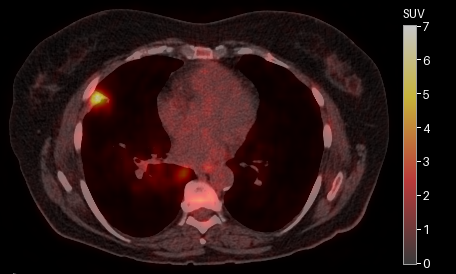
FDG PET/CT, axial view; fused image.
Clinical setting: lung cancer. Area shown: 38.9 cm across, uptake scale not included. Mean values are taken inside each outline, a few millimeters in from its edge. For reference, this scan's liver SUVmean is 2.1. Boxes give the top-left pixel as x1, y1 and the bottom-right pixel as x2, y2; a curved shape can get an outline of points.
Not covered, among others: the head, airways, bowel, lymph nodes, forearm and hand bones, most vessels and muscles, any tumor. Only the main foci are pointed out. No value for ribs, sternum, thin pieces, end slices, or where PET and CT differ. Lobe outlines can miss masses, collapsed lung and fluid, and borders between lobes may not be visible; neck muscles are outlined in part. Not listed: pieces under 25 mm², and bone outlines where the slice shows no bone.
The slice passes through the chest.
[{"structure": "lower lobe of the left lung", "location": "x1=225 y1=120 x2=323 y2=230", "uptake": "mean SUV 0.4, well below the liver"}, {"structure": "lower lobe of the right lung", "location": "x1=82 y1=112 x2=184 y2=236", "uptake": "mean SUV 0.5, well below the liver"}, {"structure": "middle lobe of the right lung", "location": "x1=91 y1=57 x2=181 y2=128", "uptake": "mean SUV 0.4, well below the liver"}, {"structure": "upper lobe of the left lung", "location": "x1=239 y1=55 x2=320 y2=142", "uptake": "mean SUV 0.3, well below the liver"}, {"structure": "heart muscle", "location": "x1=213 y1=88 x2=258 y2=137", "uptake": "mean SUV 0.9, below the liver"}, {"structure": "left atrium", "location": "x1=173 y1=126 x2=226 y2=167", "uptake": "mean SUV 1.2, below the liver"}, {"structure": "right atrium", "location": "x1=156 y1=91 x2=184 y2=134", "uptake": "mean SUV 1.1, below the liver"}, {"structure": "left ventricle", "location": "x1=208 y1=108 x2=223 y2=127"}, {"structure": "right ventricle", "location": "x1=176 y1=65 x2=241 y2=102", "uptake": "mean SUV 1.1, below the liver"}, {"structure": "aorta", "location": "x1=210 y1=165 x2=233 y2=190 and x1=188 y1=103 x2=203 y2=121", "uptake": "mean SUV 1.4, below the liver"}, {"structure": "left paraspinal muscles", "location": "x1=208 y1=228 x2=246 y2=247", "uptake": "mean SUV 0.6"}, {"structure": "right paraspinal muscles", "location": "x1=164 y1=228 x2=198 y2=250", "uptake": "mean SUV 0.7"}, {"structure": "left scapula", "location": "x1=328 y1=173 x2=342 y2=199"}, {"structure": "right scapula", "location": "x1=58 y1=172 x2=70 y2=190"}, {"structure": "sternum", "location": "x1=190 y1=47 x2=216 y2=58"}, {"structure": "vertebra", "location": "x1=185 y1=185 x2=218 y2=211 and x1=187 y1=219 x2=220 y2=231"}, {"structure": "right ribs", "location": "x1=127 y1=51 x2=146 y2=61 and x1=82 y1=78 x2=96 y2=99 and x1=74 y1=123 x2=81 y2=150 and outline 82,182 86,185 96,208 103,215 107,224 113,231 129,241 111,233 100,222 85,198 and x1=180 y1=204 x2=186 y2=222"}, {"structure": "left ribs", "location": "x1=265 y1=54 x2=287 y2=67 and x1=313 y1=88 x2=323 y2=105 and x1=324 y1=126 x2=330 y2=147 and x1=281 y1=177 x2=320 y2=233"}]
A focus of increased uptake lies in the right lung field, in or next to the middle lobe of the right lung, at x1=89 y1=89 x2=108 y2=107; SUV up to 6.1 here. There is a focus of increased uptake in the right lung field (SUV up to 3.4 here), at x1=179 y1=169 x2=187 y2=177.